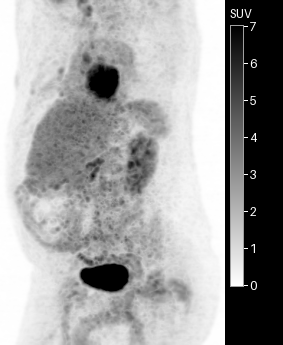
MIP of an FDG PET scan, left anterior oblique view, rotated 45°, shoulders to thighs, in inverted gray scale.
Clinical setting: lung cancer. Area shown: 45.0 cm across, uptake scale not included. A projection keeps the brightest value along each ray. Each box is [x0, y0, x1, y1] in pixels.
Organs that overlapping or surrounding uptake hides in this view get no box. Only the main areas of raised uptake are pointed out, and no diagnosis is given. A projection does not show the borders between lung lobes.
[{"structure": "liver", "location": "[22, 94, 114, 191]", "uptake": "projected value about SUV 3.5"}, {"structure": "spleen", "location": "[121, 100, 171, 146]", "uptake": "projected value about SUV 2.5"}, {"structure": "left kidney", "location": "[117, 131, 161, 200]", "uptake": "peak SUV 6.3 in this picture"}, {"structure": "urinary bladder", "location": "[78, 262, 130, 293]", "uptake": "peak above SUV 7, the top of the scale"}]
An area of increased uptake lies in the chest, right of the midline, covering [84, 61, 120, 104]; peak above SUV 7, the top of the scale. A focus of increased uptake lies in the chest, right of the midline, at [81, 52, 92, 64]; peak SUV 5.2 in this picture. Focal uptake in the lower neck, right of the midline, at [85, 5, 92, 17]: peak SUV 4.8 in this picture.
Further increased uptake at [83, 257, 94, 266] (peak SUV 5.6 in this picture) lies outside the named organs, though on this projection it may overlap them. There is also increased uptake at [85, 157, 104, 171], [88, 166, 99, 182], [54, 184, 60, 189] and [128, 274, 130, 279] on this projection (highest among them: peak SUV 6.5 in this picture).